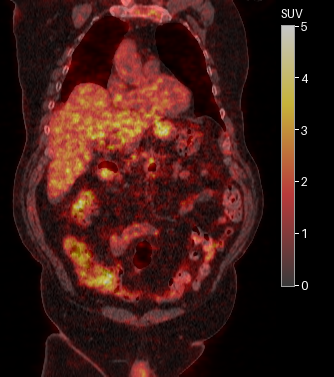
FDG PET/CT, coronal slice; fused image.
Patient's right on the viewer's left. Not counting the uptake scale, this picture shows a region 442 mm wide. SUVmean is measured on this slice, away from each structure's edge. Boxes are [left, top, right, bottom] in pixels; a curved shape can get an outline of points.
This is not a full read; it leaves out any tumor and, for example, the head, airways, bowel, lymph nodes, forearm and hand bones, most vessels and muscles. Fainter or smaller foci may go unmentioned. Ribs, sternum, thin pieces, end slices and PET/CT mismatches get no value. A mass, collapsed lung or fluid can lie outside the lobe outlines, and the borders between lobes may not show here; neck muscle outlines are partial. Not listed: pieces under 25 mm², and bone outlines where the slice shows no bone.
The plane lies in the middle of the trunk.
| Structure | Location | Uptake |
|---|---|---|
| liver | [47, 83, 159, 203] | SUVmean about 2.4 |
| right lower lobe | [62, 92, 68, 100] | - |
| right middle lobe | [62, 64, 109, 93] | SUVmean about 0.7 |
| left upper lobe | outline 166,24 180,24 195,39 203,56 213,104 217,107 223,127 211,115 196,113 197,107 193,90 175,76 160,57 157,50 155,32 159,26 165,26 | SUVmean about 0.3 |
| right upper lobe | [72, 17, 126, 67] | SUVmean about 0.5 |
| pancreas | outline 144,150 153,150 160,157 141,158 135,164 130,164 129,168 126,168 122,172 124,165 130,160 132,154 139,156 | SUVmean about 1.7 |
| stomach | [153, 122, 176, 142] | SUVmean about 2.8; in or next to it: peak SUV 4.5 in this picture |
| myocardium | [145, 75, 191, 115] | SUVmean about 1.9 |
| right atrium | [106, 73, 134, 108] | SUVmean about 1.8 |
| left ventricle | [157, 81, 184, 110] | SUVmean about 1.7 |
| right ventricle | [129, 86, 152, 113] | SUVmean about 1.8 |
| aorta | [115, 41, 142, 85] | SUVmean about 1.5 |
| portal and splenic vein | [108, 133, 115, 143] | - |
| junction of the right ventricular outflow tract and the main pulmonary artery | [144, 60, 158, 82] | SUVmean about 1.1 |
| right clavicle | [121, 0, 131, 7] | - |
| sternum | [126, 4, 162, 22] | - |
| right ribs | [110, 6, 115, 14] and [91, 17, 97, 23] and [79, 34, 83, 40] and [68, 49, 73, 55] and [63, 66, 67, 72] and [56, 83, 60, 91] and [49, 101, 53, 108] and [45, 126, 48, 134] | - |
| left ribs | [183, 23, 188, 29] and [195, 36, 199, 42] and [203, 51, 207, 57] and [206, 68, 211, 74] and [212, 86, 215, 95] and [219, 109, 223, 119] and [223, 139, 229, 147] | - |
There is increased uptake outside the named organs at [76, 201, 81, 207] (peak SUV 4.5 in this picture).